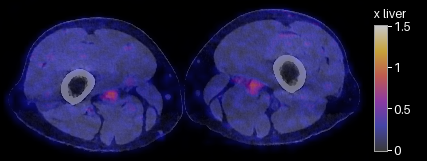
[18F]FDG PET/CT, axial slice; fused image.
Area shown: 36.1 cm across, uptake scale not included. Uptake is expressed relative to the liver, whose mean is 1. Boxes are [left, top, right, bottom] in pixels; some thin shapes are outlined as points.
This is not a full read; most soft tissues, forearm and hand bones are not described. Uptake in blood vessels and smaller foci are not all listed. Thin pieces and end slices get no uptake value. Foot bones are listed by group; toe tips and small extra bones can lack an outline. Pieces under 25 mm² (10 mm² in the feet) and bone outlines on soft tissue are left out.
The slice passes through the thighs.
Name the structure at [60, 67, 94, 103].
Right femur, about 0.1 x liver.
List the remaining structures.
Left femur: [273, 53, 306, 92]; about 0.1 x liver